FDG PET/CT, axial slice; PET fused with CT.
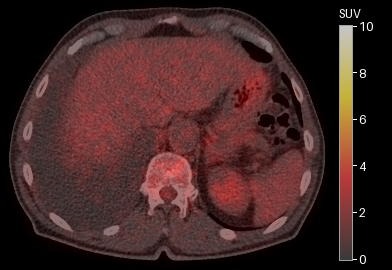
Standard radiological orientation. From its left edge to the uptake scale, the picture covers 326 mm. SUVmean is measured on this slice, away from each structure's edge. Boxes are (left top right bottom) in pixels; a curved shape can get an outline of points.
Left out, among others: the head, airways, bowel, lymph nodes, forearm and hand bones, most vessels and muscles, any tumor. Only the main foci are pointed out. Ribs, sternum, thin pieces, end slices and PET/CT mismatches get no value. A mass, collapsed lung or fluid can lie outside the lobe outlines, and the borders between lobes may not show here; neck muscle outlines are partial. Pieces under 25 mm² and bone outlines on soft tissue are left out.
Abdomen.
| Structure | Location | Uptake |
|---|---|---|
| left adrenal gland | (205 149 210 162) | - |
| left kidney | (208 166 249 215) | SUVmean about 2.4 |
| liver | (58 36 254 173) | SUVmean about 1.7 |
| left lower lobe | (256 51 270 61) and (294 97 298 108) | - |
| left upper lobe | (245 43 261 56) | - |
| pancreas | (250 134 264 145) | - |
| spleen | (250 149 303 222) | SUVmean about 1.8 |
| stomach | (210 68 267 155) | SUVmean about 2.0 |
| aorta | (168 126 196 152) | SUVmean about 1.5 |
| inferior vena cava | (142 117 153 124) | - |
| left deep back muscles | (171 216 221 249) | SUVmean about 0.8 |
| right deep back muscles | (116 213 163 244) | SUVmean about 0.8 |
| vertebra | (144 153 192 218) | SUVmean about 2.5 |
| right ribs | (36 76 47 96) and (23 122 32 138) and (23 163 32 182) and (142 182 148 194) and (50 213 70 229) and (103 226 117 235) | - |
| left ribs | (291 79 301 101) and (304 131 312 148) and (301 171 310 193) and (190 189 197 200) and (265 217 286 232) and (220 229 235 238) | - |